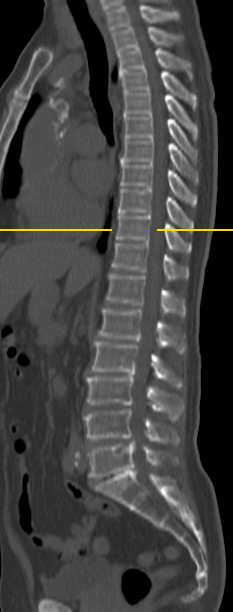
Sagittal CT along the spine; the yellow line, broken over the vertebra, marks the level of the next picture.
The line runs through the body of T10.
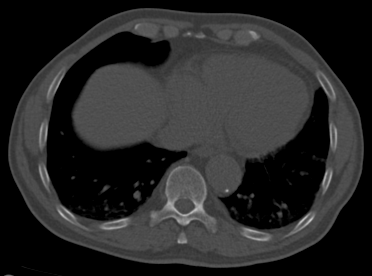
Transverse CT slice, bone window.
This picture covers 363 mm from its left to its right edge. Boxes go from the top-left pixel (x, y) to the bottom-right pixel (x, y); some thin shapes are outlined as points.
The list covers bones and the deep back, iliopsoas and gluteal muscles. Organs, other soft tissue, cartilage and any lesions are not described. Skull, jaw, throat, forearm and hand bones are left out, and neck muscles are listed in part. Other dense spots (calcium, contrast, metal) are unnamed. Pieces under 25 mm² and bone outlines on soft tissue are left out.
| Structure | Location |
|---|---|
| part of T9 | (178, 233) to (186, 243) |
| T10 | (149, 167) to (217, 232) |
| left rib 6 | (317, 73) to (336, 101) |
| left rib 7 | (330, 123) to (336, 152) |
| left rib 8 | (323, 170) to (331, 193) |
| left rib 9 | (284, 213) to (314, 236) |
| left rib 10 | (240, 227) to (269, 239) |
| right rib 6 | (47, 71) to (63, 101) |
| right rib 7 | (39, 122) to (46, 149) |
| right rib 8 | (39, 163) to (49, 192) |
| right rib 9 | (58, 205) to (86, 229) |
| right rib 10 | (101, 217) to (129, 229) |
| left paraspinal muscles | (189, 225) to (245, 253) |
| right paraspinal muscles | (118, 222) to (175, 247) |